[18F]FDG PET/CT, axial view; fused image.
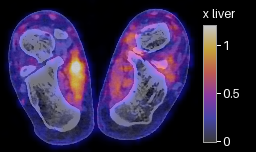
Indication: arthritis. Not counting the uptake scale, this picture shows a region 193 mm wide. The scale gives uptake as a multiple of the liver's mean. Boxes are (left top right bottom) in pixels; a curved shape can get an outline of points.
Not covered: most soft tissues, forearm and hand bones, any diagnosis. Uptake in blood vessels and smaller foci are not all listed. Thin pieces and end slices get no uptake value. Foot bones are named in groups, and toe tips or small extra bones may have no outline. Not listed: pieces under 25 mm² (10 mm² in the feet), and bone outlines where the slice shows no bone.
The slice passes through the ankles or feet.
[{"structure": "left tarsal bones", "location": "(110 22 171 126)", "uptake": "about 0.2 x liver"}, {"structure": "right tarsal bones", "location": "(20 28 79 130)", "uptake": "about 0.1 x liver"}]
There is a focus of increased uptake in the right ankle or foot (peak above the display maximum of 1.2 x liver), at (69 57 83 98). A blood vessel, other physiologic uptake, inflammation or a lesion can look like this.